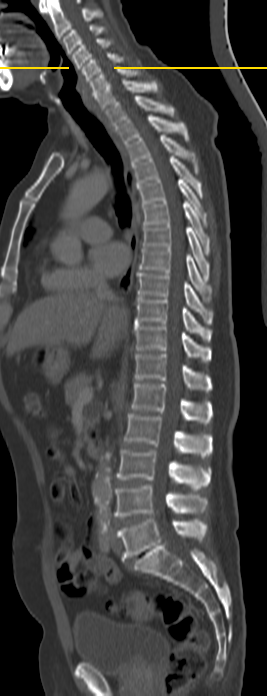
Sagittal CT along the spine; the yellow line, broken over the vertebra, marks the level of the next picture.
The slice is at C5.
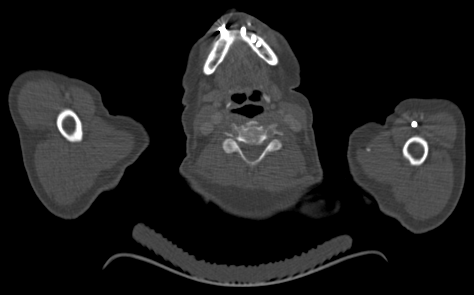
CT, axial slice, bone window.
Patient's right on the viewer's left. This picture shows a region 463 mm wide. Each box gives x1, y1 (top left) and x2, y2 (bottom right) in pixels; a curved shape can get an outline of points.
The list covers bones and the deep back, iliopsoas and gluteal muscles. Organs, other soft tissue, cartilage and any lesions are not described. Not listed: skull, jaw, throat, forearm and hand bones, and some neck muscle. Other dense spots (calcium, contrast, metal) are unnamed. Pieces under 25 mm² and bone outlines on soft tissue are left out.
[{"structure": "part of C4", "location": "x1=247 y1=120 x2=257 y2=124"}, {"structure": "C5 vertebra", "location": "x1=231 y1=123 x2=281 y2=144"}, {"structure": "part of C6", "location": "x1=248 y1=139 x2=281 y2=164 and x1=224 y1=139 x2=244 y2=159"}, {"structure": "left humerus", "location": "x1=403 y1=135 x2=427 y2=166"}, {"structure": "right humerus", "location": "x1=56 y1=108 x2=82 y2=143"}, {"structure": "left deep back muscles (part)", "location": "x1=259 y1=160 x2=281 y2=184"}, {"structure": "right deep back muscles (part)", "location": "x1=219 y1=163 x2=241 y2=181"}]